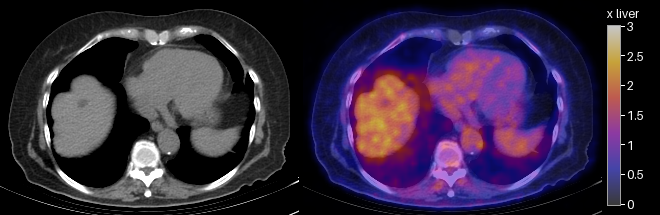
18F-FDG PET/CT, transverse slice; CT on the left, PET fused with CT on the right.
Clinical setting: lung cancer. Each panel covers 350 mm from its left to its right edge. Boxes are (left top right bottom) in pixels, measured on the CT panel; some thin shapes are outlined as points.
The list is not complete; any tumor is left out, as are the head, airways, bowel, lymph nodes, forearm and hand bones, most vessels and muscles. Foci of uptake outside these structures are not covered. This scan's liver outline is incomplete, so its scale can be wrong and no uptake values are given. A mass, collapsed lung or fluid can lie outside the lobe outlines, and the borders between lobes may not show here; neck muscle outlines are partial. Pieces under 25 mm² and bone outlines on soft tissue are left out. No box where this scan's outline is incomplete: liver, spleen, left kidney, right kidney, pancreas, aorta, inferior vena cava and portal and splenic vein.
Lower chest and upper abdomen.
Labeled structures:
- Left lower lobe: outline 251,110 254,116 243,155 224,175 212,181 194,184 181,180 168,167 167,163 176,157 182,146 177,130 182,127 189,128 189,144 196,154 207,158 220,158 230,153 241,139 and (246 89 252 97) and (234 87 241 91)
- Right lower lobe: outline 120,108 148,123 147,129 139,132 131,141 120,176 103,186 81,184 72,179 63,171 56,154 65,162 74,163 90,154 95,157 106,154 107,150 103,145 112,133 and (47 91 54 127)
- Right middle lobe: (52 37 136 91) and (105 81 111 85)
- Left upper lobe: outline 199,35 211,36 229,50 238,60 243,75 249,76 253,83 252,88 234,88 235,80 230,69 211,49 196,39
- Stomach: (199 110 217 131)
- Myocardium: outline 202,54 212,56 219,62 224,74 223,84 219,95 205,112 193,118 184,118 170,105 166,96 182,69
- Right atrium: (124 75 162 114)
- Left ventricle: (177 61 218 109)
- Right ventricle: (142 49 201 97)
- Left deep back muscles: (152 181 184 196)
- Right deep back muscles: (114 181 143 197)
- Sternum: (148 33 164 44)
- Vertebrae (parts of three levels): (132 140 158 167) and (132 169 143 174) and (152 169 160 173) and (131 171 161 185) and (145 190 149 196)
- Right ribs: (76 41 92 54) and (47 71 56 84) and (43 94 48 107) and (45 126 49 146) and (58 171 90 193)
- Left ribs: (220 39 237 56) and (249 71 258 83) and (254 98 259 111) and (249 126 254 144) and (203 169 235 190)